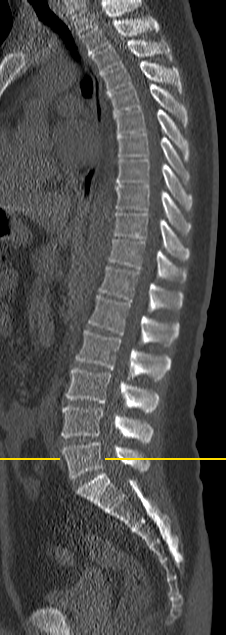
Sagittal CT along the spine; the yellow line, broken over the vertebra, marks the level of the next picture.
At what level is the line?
The slice is at L5.
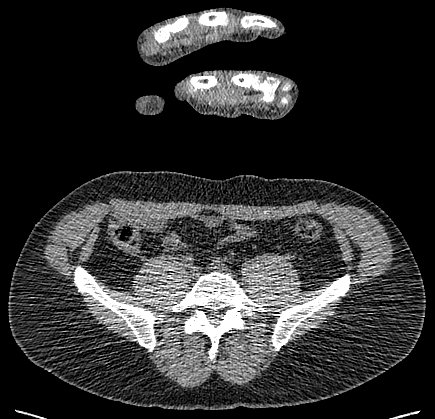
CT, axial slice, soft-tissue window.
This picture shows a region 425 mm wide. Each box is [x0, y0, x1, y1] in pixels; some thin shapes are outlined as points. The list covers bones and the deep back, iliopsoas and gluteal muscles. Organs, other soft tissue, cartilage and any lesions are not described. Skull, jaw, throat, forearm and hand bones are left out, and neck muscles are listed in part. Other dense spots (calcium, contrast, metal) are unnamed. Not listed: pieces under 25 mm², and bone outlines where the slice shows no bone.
[{"structure": "L5 vertebra", "location": "outline 211,273 229,276 247,298 262,309 256,309 252,314 242,308 236,309 233,315 241,322 242,328 223,332 212,358 210,336 202,331 188,332 188,329 199,317 197,312 204,313 207,323 216,329 222,325 226,312 237,307 231,303 221,308 206,308 191,303 179,311 173,309 202,276"}, {"structure": "left ilium", "location": "outline 345,275 349,275 349,289 300,321 287,342 276,351 271,336 280,312 316,298"}, {"structure": "right ilium", "location": "outline 77,266 92,276 106,295 152,313 155,318 152,351 140,345 124,318 92,295 80,291 74,283"}, {"structure": "left deep back muscles", "location": "[222, 333, 267, 382]"}, {"structure": "right deep back muscles", "location": "[159, 327, 209, 383]"}, {"structure": "left gluteus medius", "location": "[296, 310, 333, 337]"}, {"structure": "right gluteus medius", "location": "[83, 298, 132, 340]"}, {"structure": "left psoas", "location": "[242, 255, 296, 305]"}, {"structure": "right iliopsoas", "location": "[102, 256, 187, 305]"}]